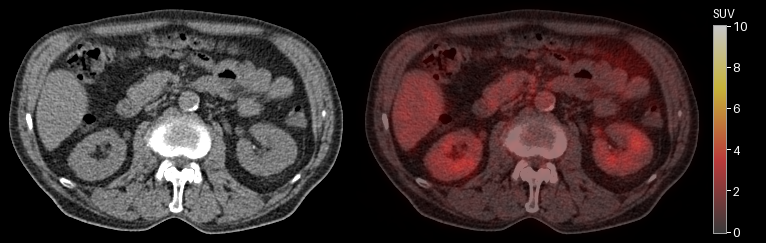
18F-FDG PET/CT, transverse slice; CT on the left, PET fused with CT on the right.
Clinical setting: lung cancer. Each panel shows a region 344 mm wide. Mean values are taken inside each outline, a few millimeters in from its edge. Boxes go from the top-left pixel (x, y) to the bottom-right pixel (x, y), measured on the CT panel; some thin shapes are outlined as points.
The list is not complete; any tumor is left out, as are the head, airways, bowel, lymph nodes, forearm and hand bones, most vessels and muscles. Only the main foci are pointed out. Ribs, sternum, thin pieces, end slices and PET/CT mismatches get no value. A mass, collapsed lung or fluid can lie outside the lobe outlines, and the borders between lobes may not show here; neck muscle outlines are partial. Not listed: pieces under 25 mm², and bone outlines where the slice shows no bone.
The slice passes through the abdomen.
Structures:
- Left kidney: (237, 123) to (296, 174); mean SUV 2.4, above the liver
- Right kidney: (69, 129) to (126, 181); mean SUV 2.5, above the liver
- Liver: (37, 69) to (86, 150); mean SUV 2.0
- Pancreas: (127, 72) to (166, 101); mean SUV 1.8, similar to the liver
- Aorta: (178, 91) to (199, 110); mean SUV 1.9, similar to the liver
- IVC: (146, 103) to (156, 110)
- Left paraspinal muscles: (186, 179) to (257, 219); mean SUV 0.7
- Right paraspinal muscles: (97, 179) to (169, 218); mean SUV 0.7
- Left psoas muscle: (210, 129) to (223, 167); mean SUV 0.9
- Right psoas muscle: (134, 129) to (148, 164); mean SUV 0.9
- Vertebrae (parts of two levels): (152, 128) to (209, 157) and (155, 160) to (169, 179) and (192, 163) to (202, 182) and (164, 168) to (193, 211); mean SUV 1.1
- Right ribs: (26, 114) to (31, 128) and (60, 179) to (72, 187)